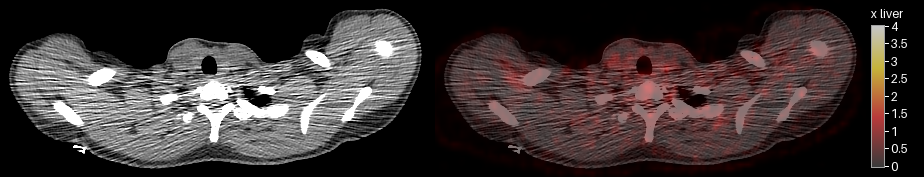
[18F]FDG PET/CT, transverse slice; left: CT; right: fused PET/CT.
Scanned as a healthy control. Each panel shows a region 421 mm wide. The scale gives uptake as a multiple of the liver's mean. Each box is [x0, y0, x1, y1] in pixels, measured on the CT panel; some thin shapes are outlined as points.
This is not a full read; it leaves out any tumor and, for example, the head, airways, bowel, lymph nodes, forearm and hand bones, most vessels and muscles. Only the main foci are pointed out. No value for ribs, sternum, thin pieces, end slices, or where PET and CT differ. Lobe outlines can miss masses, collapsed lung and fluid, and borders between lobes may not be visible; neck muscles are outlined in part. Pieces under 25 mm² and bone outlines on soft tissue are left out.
Level of the thoracic inlet.
Anatomy and uptake:
- Left lobe of the thyroid: [212, 51, 228, 68]
- Right lobe of the thyroid: [195, 51, 211, 64]
- Left paraspinal muscles: [220, 117, 246, 141]; about 0.3 x liver
- Right paraspinal muscles: [183, 116, 209, 140]; about 0.3 x liver
- Left clavicle: [306, 50, 331, 67]
- Right clavicle: [70, 68, 114, 86]; about 0.4 x liver
- Left humerus: [370, 37, 395, 63]; about 0.5 x liver
- Left scapula: outline 368,86 371,88 370,94 357,105 352,116 343,122 342,118 353,103 358,91 and [337, 61, 368, 74] and [301, 101, 317, 131]
- Right scapula: [52, 100, 82, 125] and [48, 69, 63, 83]; about 0.3 x liver
- Vertebrae (parts of two levels): [201, 82, 228, 99] and [223, 104, 248, 119] and outline 198,107 206,108 212,116 229,108 228,112 220,119 216,141 210,140 212,124 209,117 198,110 and [184, 113, 194, 121]; about 0.7 x liver
- Right ribs: [160, 93, 176, 103] and [175, 113, 183, 118]
- Left ribs: [258, 87, 274, 93] and outline 232,94 259,110 269,110 284,105 288,105 288,110 279,116 270,115 265,110 263,111 265,116 249,114 237,103